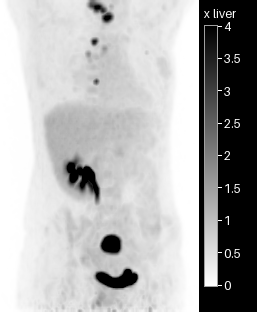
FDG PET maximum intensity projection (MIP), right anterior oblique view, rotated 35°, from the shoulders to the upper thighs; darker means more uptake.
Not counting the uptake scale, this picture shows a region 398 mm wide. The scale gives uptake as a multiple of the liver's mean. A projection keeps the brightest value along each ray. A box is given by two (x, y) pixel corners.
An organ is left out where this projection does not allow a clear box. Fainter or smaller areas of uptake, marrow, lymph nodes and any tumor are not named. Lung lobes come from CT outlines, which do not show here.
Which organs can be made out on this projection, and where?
The heart is at (92, 61)-(155, 115), peak uptake 1.0 times the liver's mean. The liver is at (43, 102)-(151, 177), projected value about 1.0 x the liver's mean. The right kidney is at (53, 149)-(102, 200), peak above 4 times the liver's mean, the top of the scale. Urinary bladder (92, 266)-(139, 290): peak above 4 times the liver's mean, the top of the scale.
An area of increased uptake lies in the chest, near the midline, covering (86, 0)-(114, 22); peak above 4 times the liver's mean, the top of the scale. A focus of increased uptake lies in the right lung field, in or next to the right upper lobe, at (91, 37)-(99, 44); peak uptake 3.8 times the liver's mean. A focus of increased uptake lies in the right lung field, in or next to the right middle lobe, at (93, 77)-(99, 84); peak uptake 3.1 times the liver's mean. A focus of increased uptake lies in the right lung field, in or next to the right upper lobe, at (85, 52)-(91, 57); peak uptake 1.8 times the liver's mean.
There is also increased uptake at (99, 234)-(122, 255) on this projection (peak above 4 times the liver's mean, the top of the scale).